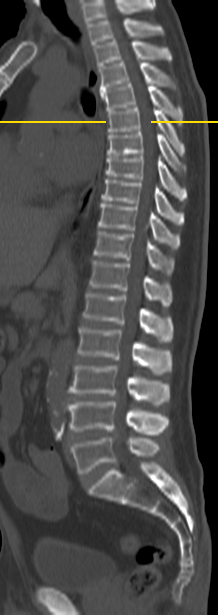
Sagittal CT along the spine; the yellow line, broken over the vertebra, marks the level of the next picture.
The line crosses the T6 vertebral body.
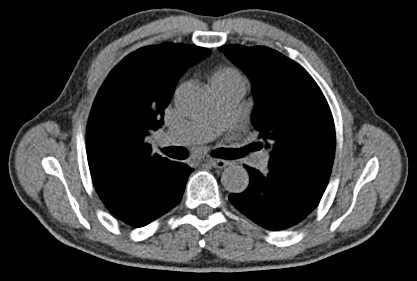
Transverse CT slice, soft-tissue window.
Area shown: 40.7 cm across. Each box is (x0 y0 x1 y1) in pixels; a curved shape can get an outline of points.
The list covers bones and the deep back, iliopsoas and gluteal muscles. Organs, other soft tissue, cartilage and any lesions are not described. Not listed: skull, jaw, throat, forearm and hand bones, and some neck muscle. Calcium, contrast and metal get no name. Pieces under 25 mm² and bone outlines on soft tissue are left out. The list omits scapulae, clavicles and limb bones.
Structures:
- Part of T5: (199 239 204 246)
- T6: (187 171 218 207) and (169 214 224 232)
- Left rib 4: outline 289,48 308,63 331,91 340,111 341,146 336,138 335,120 326,96 309,71 292,58
- Left rib 5: (318 182 337 219)
- Left rib 6: (261 232 300 246)
- Right rib 4: (78 136 92 195)
- Right rib 5: (99 213 118 233)
- Right rib 6: (132 222 157 239)
- Sternum: (192 31 225 47)
- Left paraspinal muscles: (209 225 249 252)
- Right paraspinal muscles: (159 227 197 252)